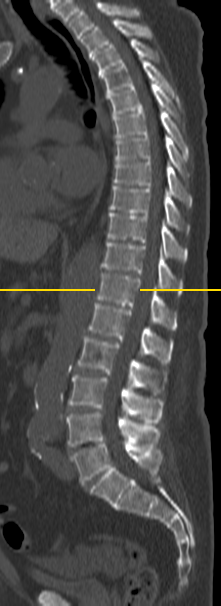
The yellow line on this side view shows where the following axial slice lies.
The line crosses the T12 vertebral body.
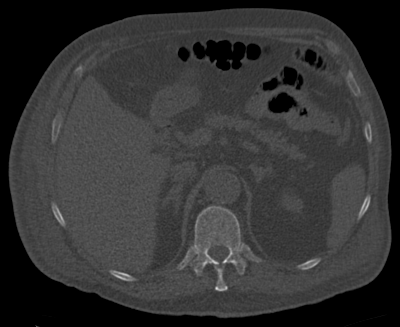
CT, axial slice, bone window.
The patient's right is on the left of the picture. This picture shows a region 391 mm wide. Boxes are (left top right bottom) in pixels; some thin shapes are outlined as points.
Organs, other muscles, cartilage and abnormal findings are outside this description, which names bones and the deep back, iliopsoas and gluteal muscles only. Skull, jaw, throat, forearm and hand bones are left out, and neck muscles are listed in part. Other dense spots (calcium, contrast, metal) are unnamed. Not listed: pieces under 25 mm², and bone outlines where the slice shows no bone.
| Structure | Location |
|---|---|
| part of T11 | (215 267 227 290) |
| T12 vertebra | (191 206 247 274) |
| left 8th rib | (346 74 359 94) |
| left 9th rib | (365 121 371 140) |
| left 10th rib | (358 195 370 217) |
| left 11th rib | (299 258 321 269) |
| left 12th rib | (241 245 260 262) |
| right 9th rib | (52 112 60 140) |
| right 10th rib | (51 201 63 225) |
| right 11th rib | (109 269 134 280) |
| right 12th rib | (177 247 195 268) |
| left deep back muscles | (228 266 293 293) |
| right deep back muscles | (143 272 213 296) |